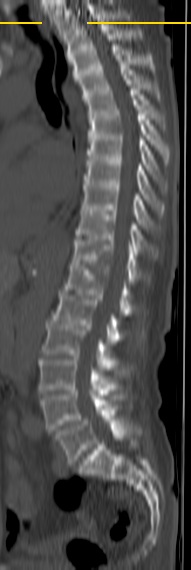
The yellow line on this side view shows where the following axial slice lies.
The line crosses the T1 vertebral body.
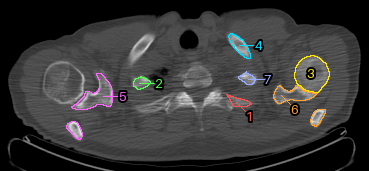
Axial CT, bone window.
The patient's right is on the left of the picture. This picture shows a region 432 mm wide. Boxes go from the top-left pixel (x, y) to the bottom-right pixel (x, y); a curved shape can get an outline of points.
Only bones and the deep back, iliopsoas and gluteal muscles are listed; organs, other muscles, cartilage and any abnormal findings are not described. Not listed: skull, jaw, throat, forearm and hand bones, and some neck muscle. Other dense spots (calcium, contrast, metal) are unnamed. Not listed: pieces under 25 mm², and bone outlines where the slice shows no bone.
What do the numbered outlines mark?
1: left 2nd rib
2: right 1st rib
3: left humerus
4: left clavicle
5: right scapula
6: left scapula
7: left 1st rib
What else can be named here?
T1 vertebra: (183, 67) to (211, 87)
Part of T2: (204, 92) to (231, 110) and (165, 92) to (191, 113)
Right 2nd rib: outline (175, 91) (164, 107) (156, 111) (145, 111) (141, 107) (160, 100)
Right clavicle: (128, 33) to (153, 67)
Right humerus: (43, 61) to (85, 106)
Left deep back muscles: (204, 107) to (227, 129)
Right deep back muscles: (168, 108) to (193, 130)